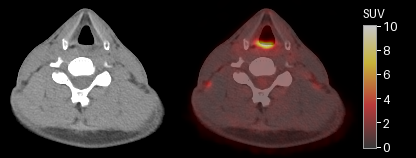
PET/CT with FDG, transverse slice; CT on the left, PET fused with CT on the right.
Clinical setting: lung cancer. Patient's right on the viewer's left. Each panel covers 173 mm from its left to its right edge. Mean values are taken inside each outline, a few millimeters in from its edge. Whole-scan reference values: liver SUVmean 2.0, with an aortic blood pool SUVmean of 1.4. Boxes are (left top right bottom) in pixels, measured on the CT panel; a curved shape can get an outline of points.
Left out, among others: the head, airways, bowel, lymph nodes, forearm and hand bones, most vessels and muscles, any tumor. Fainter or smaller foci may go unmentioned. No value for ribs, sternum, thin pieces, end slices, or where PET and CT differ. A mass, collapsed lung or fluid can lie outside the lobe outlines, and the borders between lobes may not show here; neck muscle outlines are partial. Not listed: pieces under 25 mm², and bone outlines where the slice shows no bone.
The slice passes through the middle of the neck.
| Structure | Location | Uptake |
|---|---|---|
| cervical vertebrae (parts of two levels) | (68 57 93 75) and (51 58 62 67) and outline 55,72 64,76 73,89 79,91 89,89 86,93 87,102 83,104 78,100 72,100 71,88 65,83 55,81 52,75 and (88 72 109 88) | SUVmean 1.1 |
There is a focus of increased uptake in the middle of the neck, near the midline, in front of the spine (peak SUV 9.3 in this picture), at (72 38 95 50).